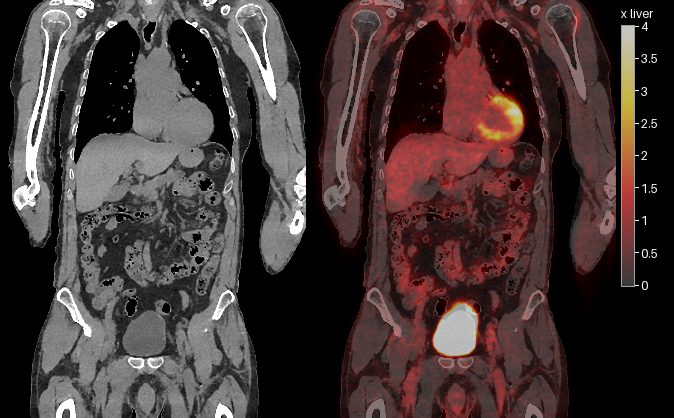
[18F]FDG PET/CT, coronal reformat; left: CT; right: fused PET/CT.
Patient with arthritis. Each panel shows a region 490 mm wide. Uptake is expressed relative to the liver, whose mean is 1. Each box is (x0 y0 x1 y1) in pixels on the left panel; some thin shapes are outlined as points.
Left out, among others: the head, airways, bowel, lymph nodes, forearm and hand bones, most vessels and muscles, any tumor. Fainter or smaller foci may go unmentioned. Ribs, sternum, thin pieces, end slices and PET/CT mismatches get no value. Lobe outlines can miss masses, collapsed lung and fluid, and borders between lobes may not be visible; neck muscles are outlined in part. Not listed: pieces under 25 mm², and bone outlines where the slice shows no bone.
The plane lies in the middle of the trunk.
Outlined structures:
Urinary bladder: (123 313 165 354); peak above 4 times the liver's mean, the top of the scale
Gallbladder: (105 184 127 200); mean uptake 0.3 times the liver's
Liver: (75 133 183 212); here 1.0 times the whole liver's mean
Left lower lobe: (226 145 230 152)
Right lower lobe: (74 144 84 158)
Right middle lobe: (76 93 133 144); mean uptake 0.2 times the liver's
Left upper lobe: (169 19 232 144); mean uptake 0.2 times the liver's
Right upper lobe: (84 20 138 98); mean uptake 0.2 times the liver's
Pancreas: (139 169 185 198) and (143 205 147 207); mean uptake 0.6 times the liver's
Stomach: (179 146 203 167); mean uptake 0.8 times the liver's
Left thyroid lobe: (158 14 161 19)
Myocardium: outline 186,98 202,101 212,114 212,132 201,143 177,143 167,138 164,134 164,118 172,132 182,139 193,140 206,132 208,118 205,110 193,102 178,103 180,99; mean uptake 2.0 times the liver's
Right atrium: (133 98 162 137); mean uptake 0.9 times the liver's
Left ventricle: (164 103 207 139); mean uptake 1.5 times the liver's
Aorta: (146 50 172 110); mean uptake 0.9 times the liver's
Left iliac artery: (179 290 188 307)
Left external iliac artery: (179 328 185 338)
Right iliac artery: (104 297 117 328)
Right common iliac artery: (144 242 150 271)
Left external iliac or femoral vein: (175 332 183 356)
Right external iliac or femoral vein: (109 320 115 351)
Portal and splenic vein: (123 166 131 175)
Pulmonary artery: (159 69 180 90); mean uptake 0.9 times the liver's
Left gluteus medius: (228 322 240 338)
Right gluteus medius: (43 314 60 353); mean uptake 0.3 times the liver's
Left gluteus minimus: (218 309 229 347)
Right gluteus minimus: (60 305 75 339); mean uptake 0.2 times the liver's
Left iliopsoas: (186 300 214 386); mean uptake 0.3 times the liver's
Right iliopsoas: (77 303 108 384); mean uptake 0.3 times the liver's
Left ilium: (213 289 233 319) and (204 328 206 332); mean uptake 0.3 times the liver's
Left pubic bone near the pubic tubercle: (147 357 163 368); mean uptake 0.5 times the liver's
Right ilium: outline 62,287 68,288 78,313 89,327 89,336 84,334 82,325 74,321 68,308 57,298 57,292; mean uptake 0.3 times the liver's
Right pubic bone near the pubic tubercle: (127 357 143 367); mean uptake 0.5 times the liver's
Left clavicle: (204 0 215 5)
Right clavicle: (64 0 92 8)
Left femur: (214 400 232 417); mean uptake 0.2 times the liver's
Right femur: (55 397 75 417); mean uptake 0.2 times the liver's
Left humerus: outline 249,1 259,5 266,18 264,43 271,72 273,73 274,84 276,85 276,102 266,88 263,74 260,72 260,66 249,45 249,40 236,20 237,10 and (295 164 305 184); mean uptake 0.2 times the liver's
Right humerus: outline 49,6 59,6 66,11 70,23 59,40 47,96 47,107 45,108 44,120 34,158 39,188 33,198 30,198 27,195 27,186 30,184 30,180 26,168 26,146 32,111 39,92 46,49 46,35 41,25 41,19; mean uptake 0.2 times the liver's
Left scapula: (221 4 229 13)
Right scapula: (76 6 85 17) and (48 0 63 5); mean uptake 0.4 times the liver's
Right ribs: (107 21 116 27) and (95 31 103 39) and (87 50 92 59) and (83 69 88 78) and (79 86 85 95) and (75 105 80 115) and (72 123 77 135) and (69 148 73 159) and (69 169 72 178) and (67 189 70 194)
Left ribs: (189 23 196 25) and (200 28 208 35) and (212 48 218 57) and (218 69 223 77) and (222 88 227 97) and (228 106 233 117) and (232 128 237 139) and (231 159 234 172) and (224 181 232 192)
On PET there is increased uptake at (122 302 167 356), in or next to the urinary bladder (peak above 4 times the liver's mean, the top of the scale).